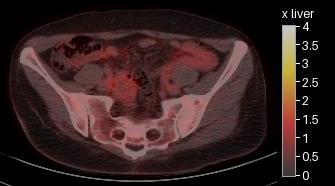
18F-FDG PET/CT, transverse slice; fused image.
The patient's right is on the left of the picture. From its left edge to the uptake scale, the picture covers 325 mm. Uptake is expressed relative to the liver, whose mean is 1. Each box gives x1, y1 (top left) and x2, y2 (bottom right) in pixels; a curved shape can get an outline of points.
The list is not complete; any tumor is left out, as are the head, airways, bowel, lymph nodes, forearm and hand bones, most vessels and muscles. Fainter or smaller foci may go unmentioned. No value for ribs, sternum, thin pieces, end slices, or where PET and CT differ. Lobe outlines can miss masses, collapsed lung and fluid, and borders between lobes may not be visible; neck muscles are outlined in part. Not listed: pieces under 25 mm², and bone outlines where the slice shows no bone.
The slice passes through the pelvis.
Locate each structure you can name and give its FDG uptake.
[{"structure": "right iliac artery", "location": "x1=104 y1=68 x2=111 y2=77"}, {"structure": "left iliac vein", "location": "x1=165 y1=84 x2=178 y2=93"}, {"structure": "right iliac vein", "location": "x1=99 y1=79 x2=110 y2=88"}, {"structure": "right deep back muscles", "location": "x1=106 y1=145 x2=122 y2=153"}, {"structure": "left gluteus maximus", "location": "outline 235,109 237,114 234,124 224,135 195,147 176,148", "uptake": "mean uptake 0.3 times the liver's"}, {"structure": "right gluteus maximus", "location": "outline 58,123 83,137 89,144 86,145 81,143 65,134 60,130"}, {"structure": "left gluteus medius", "location": "outline 245,61 250,64 250,75 241,94 215,118 202,123 213,98 235,77", "uptake": "mean uptake 0.3 times the liver's"}, {"structure": "right gluteus medius", "location": "outline 25,67 34,71 58,96 67,110 67,121 60,121 51,113 26,76", "uptake": "mean uptake 0.3 times the liver's"}, {"structure": "left iliopsoas", "location": "x1=170 y1=60 x2=228 y2=93", "uptake": "mean uptake 0.3 times the liver's"}, {"structure": "right iliopsoas", "location": "x1=47 y1=65 x2=103 y2=92", "uptake": "mean uptake 0.3 times the liver's"}, {"structure": "left ilium", "location": "outline 237,41 243,42 246,50 236,68 210,97 196,127 182,137 177,121 185,108 185,97 204,95 214,86 228,66", "uptake": "mean uptake 0.6 times the liver's"}, {"structure": "right ilium", "location": "outline 28,47 33,50 41,66 58,86 69,93 83,95 82,102 87,118 86,136 74,127 68,109 56,90 20,60 22,51", "uptake": "mean uptake 0.6 times the liver's"}, {"structure": "sacrum", "location": "x1=83 y1=96 x2=185 y2=158", "uptake": "mean uptake 0.6 times the liver's"}]